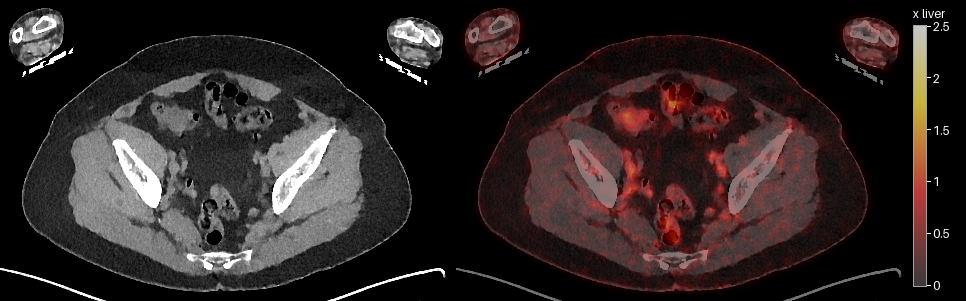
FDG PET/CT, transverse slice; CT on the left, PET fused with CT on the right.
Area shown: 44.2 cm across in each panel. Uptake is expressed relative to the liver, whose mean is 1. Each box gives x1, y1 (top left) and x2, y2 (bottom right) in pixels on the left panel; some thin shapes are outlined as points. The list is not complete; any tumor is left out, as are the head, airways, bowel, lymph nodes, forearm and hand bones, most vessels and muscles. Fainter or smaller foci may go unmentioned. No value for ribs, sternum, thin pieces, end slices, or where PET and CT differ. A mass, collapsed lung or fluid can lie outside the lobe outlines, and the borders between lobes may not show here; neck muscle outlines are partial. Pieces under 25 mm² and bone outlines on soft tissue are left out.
Pelvis.
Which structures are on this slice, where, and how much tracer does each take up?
Structures:
- Left external iliac artery: x1=259 y1=156 x2=264 y2=163
- Right external iliac artery: x1=169 y1=151 x2=175 y2=160
- Left external iliac vein: x1=261 y1=162 x2=269 y2=175
- Right iliac vein: x1=169 y1=161 x2=178 y2=173
- Left gluteus maximus: outline 347,204 354,205 357,210 348,226 269,266 253,264 253,256 262,245 302,222; about 0.2 x liver
- Right gluteus maximus: outline 76,193 130,224 166,236 180,248 188,262 186,267 175,269 87,226 76,215 73,206; about 0.2 x liver
- Left gluteus medius: x1=292 y1=142 x2=357 y2=218; about 0.2 x liver
- Right gluteus medius: x1=75 y1=142 x2=143 y2=217; about 0.2 x liver
- Left gluteus minimus: outline 336,136 345,137 345,147 325,175 304,189 302,184 316,169 327,145; about 0.3 x liver
- Right gluteus minimus: outline 98,137 111,148 138,198 125,192 105,166 95,144; about 0.3 x liver
- Left iliopsoas muscle: x1=265 y1=122 x2=323 y2=172; about 0.2 x liver
- Right iliopsoas muscle: x1=107 y1=122 x2=166 y2=173; about 0.2 x liver
- Left iliac bone: outline 333,127 337,130 315,169 295,191 288,207 280,215 273,215 272,191 278,177; about 0.2 x liver
- Right iliac bone: x1=112 y1=139 x2=161 y2=207; about 0.3 x liver
- Sacrum: x1=187 y1=248 x2=252 y2=269